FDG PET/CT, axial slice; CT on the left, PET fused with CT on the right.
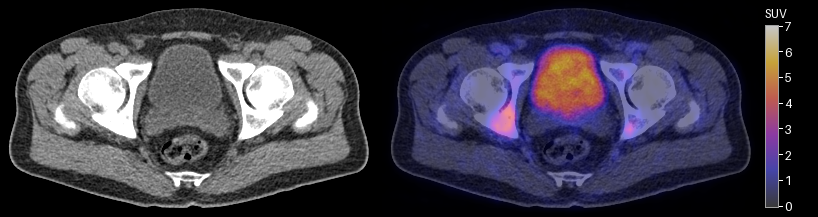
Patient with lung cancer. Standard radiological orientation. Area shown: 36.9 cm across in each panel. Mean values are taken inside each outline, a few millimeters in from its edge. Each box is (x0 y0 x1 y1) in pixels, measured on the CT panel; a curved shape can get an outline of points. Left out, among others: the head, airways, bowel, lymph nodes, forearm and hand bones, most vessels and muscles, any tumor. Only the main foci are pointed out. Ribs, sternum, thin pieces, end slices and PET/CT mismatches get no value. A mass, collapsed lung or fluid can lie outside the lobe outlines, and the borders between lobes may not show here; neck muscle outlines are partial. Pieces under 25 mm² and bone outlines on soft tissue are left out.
Pelvis.
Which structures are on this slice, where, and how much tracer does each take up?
[{"structure": "urinary bladder", "location": "(149 45 221 112)", "uptake": "peak SUV 5.9 in this picture"}, {"structure": "left femoral artery", "location": "(254 42 264 49)"}, {"structure": "right femoral artery", "location": "(108 42 118 52)"}, {"structure": "left femoral vein", "location": "(242 43 253 55)"}, {"structure": "right femoral vein", "location": "(118 45 127 55)"}, {"structure": "left gluteus maximus", "location": "(207 128 344 190)", "uptake": "SUVmean 0.5"}, {"structure": "right gluteus maximus", "location": "(33 133 164 193)", "uptake": "SUVmean 0.6"}, {"structure": "right gluteus medius", "location": "(30 87 63 130)", "uptake": "SUVmean 0.6"}, {"structure": "left iliopsoas", "location": "(264 40 294 62)", "uptake": "SUVmean 0.6"}, {"structure": "right iliopsoas", "location": "(76 43 110 61)", "uptake": "SUVmean 0.6"}, {"structure": "left hip bone around the acetabulum", "location": "outline 218,61 254,65 253,72 244,82 248,97 255,104 282,112 264,131 238,140 243,129 242,104 234,84 220,71", "uptake": "SUVmean 1.3"}, {"structure": "right hip bone around the acetabulum", "location": "outline 148,62 150,69 136,87 131,104 131,126 135,137 125,137 97,123 93,116 112,110 122,95 125,81 117,75 117,65", "uptake": "SUVmean 2.3"}, {"structure": "sacrum", "location": "(168 171 208 184)"}, {"structure": "left femur", "location": "(246 65 295 112) and (295 100 317 128)", "uptake": "SUVmean 0.5"}, {"structure": "right femur", "location": "(77 67 124 114) and (55 104 75 129)", "uptake": "SUVmean 0.6"}]